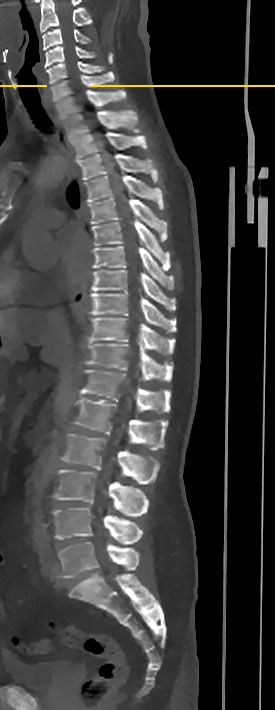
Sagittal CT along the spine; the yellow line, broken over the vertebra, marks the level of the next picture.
The line crosses the C6 vertebral body.
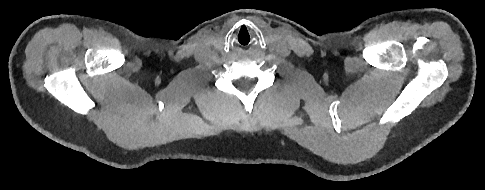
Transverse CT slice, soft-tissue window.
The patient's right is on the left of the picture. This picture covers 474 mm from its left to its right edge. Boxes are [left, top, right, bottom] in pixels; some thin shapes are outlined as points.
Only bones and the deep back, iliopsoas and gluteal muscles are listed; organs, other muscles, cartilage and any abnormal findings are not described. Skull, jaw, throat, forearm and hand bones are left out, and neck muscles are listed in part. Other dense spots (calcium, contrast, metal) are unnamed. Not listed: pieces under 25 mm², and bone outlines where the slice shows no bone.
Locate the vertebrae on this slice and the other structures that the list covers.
Labeled structures:
- C6: [221, 60, 266, 79] and outline 273,66 275,66 275,69 270,74 275,77 275,80 272,85 259,92 253,102 250,103 251,93 259,81 265,79 268,74 267,69 and [215, 83, 247, 103] and [211, 70, 223, 79]
- Part of C7: [216, 78, 226, 83]
- Left clavicle: [359, 43, 404, 68]
- Right clavicle: [85, 49, 128, 74]
- Left scapula: outline 419,38 427,38 432,43 436,57 445,67 444,80 406,117 393,125 376,128 380,116 400,93 425,74 414,57 and [333, 104, 344, 134]
- Right scapula: [44, 49, 100, 119]
- Left paraspinal muscles (part): [255, 91, 291, 126]
- Right paraspinal muscles (part): [203, 95, 240, 124]